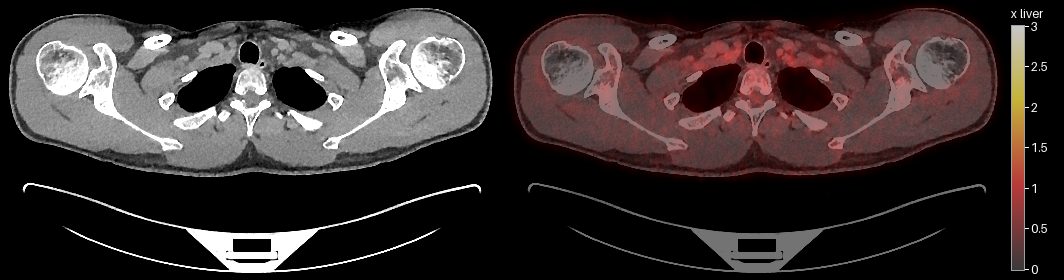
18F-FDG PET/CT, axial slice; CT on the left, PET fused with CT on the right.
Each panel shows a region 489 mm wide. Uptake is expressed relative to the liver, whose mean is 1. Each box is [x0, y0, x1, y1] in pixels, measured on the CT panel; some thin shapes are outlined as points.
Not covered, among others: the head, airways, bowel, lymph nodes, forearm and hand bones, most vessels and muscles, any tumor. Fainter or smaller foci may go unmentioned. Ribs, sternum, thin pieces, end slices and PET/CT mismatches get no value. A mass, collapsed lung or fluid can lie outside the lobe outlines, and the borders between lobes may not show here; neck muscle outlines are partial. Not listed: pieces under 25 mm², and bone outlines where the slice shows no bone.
Level of the thoracic inlet.
The left upper lobe is at [272, 65, 328, 114], mean uptake 0.2 times the liver's. Right upper lobe [174, 64, 236, 114]: mean uptake 0.2 times the liver's. The left deep back muscles are at [256, 114, 283, 141], mean uptake 0.4 times the liver's. Right deep back muscles, [216, 113, 246, 142], mean uptake 0.4 times the liver's. Left clavicle at [326, 30, 356, 44]. Right clavicle: [146, 32, 176, 48]. The left humerus is at [410, 35, 465, 89], mean uptake 0.1 times the liver's. Right humerus [36, 41, 88, 95]: mean uptake 0.1 times the liver's. The left scapula is at outline 398,39 406,41 399,61 411,67 423,91 409,92 402,106 386,112 329,149 326,147 329,139 350,133 383,107 386,79 381,58, mean uptake 0.4 times the liver's. Right scapula outline 96,42 104,42 115,58 111,103 118,114 146,133 178,142 179,149 166,149 118,118 103,114 90,97 77,98 89,70 102,66 102,59 92,49: mean uptake 0.4 times the liver's. Vertebrae (parts of two levels) [234, 70, 267, 95] and [232, 101, 242, 106] and [260, 101, 268, 106] and outline 232,104 248,111 256,110 261,105 270,104 260,111 254,121 250,137 248,137 248,125 245,116 232,107 and [218, 110, 231, 121] and [271, 110, 282, 120]: mean uptake 0.7 times the liver's. The right ribs are at [182, 70, 196, 81] and [157, 93, 173, 109] and [171, 106, 217, 129]. Left ribs: [305, 68, 324, 79] and [328, 93, 343, 109] and [286, 109, 324, 130].